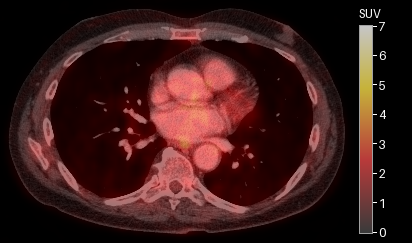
FDG PET/CT, axial slice; PET fused with CT.
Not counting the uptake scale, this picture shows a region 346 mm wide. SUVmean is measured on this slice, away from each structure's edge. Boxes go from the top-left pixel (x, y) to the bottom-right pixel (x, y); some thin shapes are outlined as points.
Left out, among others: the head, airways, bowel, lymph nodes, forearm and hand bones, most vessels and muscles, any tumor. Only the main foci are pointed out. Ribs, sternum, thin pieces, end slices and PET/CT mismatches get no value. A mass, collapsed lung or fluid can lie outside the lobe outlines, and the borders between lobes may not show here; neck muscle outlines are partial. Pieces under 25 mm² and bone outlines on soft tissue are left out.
The slice passes through the chest.
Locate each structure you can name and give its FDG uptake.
| Structure | Location | Uptake |
|---|---|---|
| left lower lobe | (204, 137) to (298, 205) | SUVmean 0.9 |
| right lower lobe | (54, 123) to (166, 197) | SUVmean 0.7 |
| right middle lobe | (51, 55) to (150, 130) | SUVmean 0.6 |
| left upper lobe | (204, 40) to (312, 164) | SUVmean 0.5 |
| right upper lobe | (85, 40) to (189, 71) | SUVmean 0.4 |
| myocardium | (227, 92) to (250, 114) | - |
| left atrium | (158, 105) to (221, 140) | SUVmean 2.5 |
| right atrium | (151, 72) to (164, 96) | - |
| right ventricle | (199, 57) to (235, 87) | SUVmean 2.0 |
| aorta | (167, 68) to (203, 100) and (193, 145) to (218, 170) | SUVmean 2.4 |
| left deep back muscles | (178, 200) to (220, 219) | SUVmean 0.9 |
| right deep back muscles | (130, 198) to (169, 217) | SUVmean 1.0 |
| right scapula | (28, 138) to (47, 168) | - |
| sternum | (168, 28) to (202, 38) | - |
| vertebrae (parts of two levels) | (144, 149) to (203, 204) and (170, 200) to (178, 208) | SUVmean 1.9 |
| right ribs | (104, 32) to (124, 42) and (64, 52) to (81, 67) and (45, 81) to (56, 99) and (44, 120) to (52, 145) and (59, 163) to (78, 191) and outline (154, 176) (158, 181) (156, 185) (141, 197) (123, 204) (108, 204) (108, 200) (123, 197) (142, 188) | - |
| left ribs | (276, 49) to (294, 60) and (307, 81) to (317, 104) and (308, 125) to (318, 151) and (275, 165) to (304, 199) and outline (195, 178) (212, 195) (231, 205) (241, 206) (244, 210) (228, 210) (205, 199) (193, 185) | - |